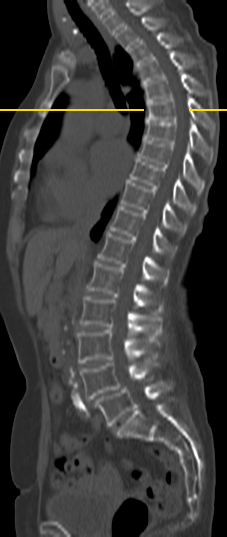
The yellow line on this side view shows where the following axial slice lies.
Level: T6.
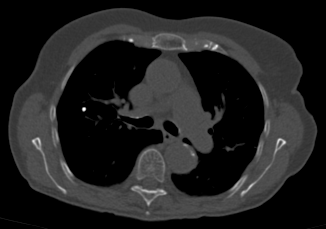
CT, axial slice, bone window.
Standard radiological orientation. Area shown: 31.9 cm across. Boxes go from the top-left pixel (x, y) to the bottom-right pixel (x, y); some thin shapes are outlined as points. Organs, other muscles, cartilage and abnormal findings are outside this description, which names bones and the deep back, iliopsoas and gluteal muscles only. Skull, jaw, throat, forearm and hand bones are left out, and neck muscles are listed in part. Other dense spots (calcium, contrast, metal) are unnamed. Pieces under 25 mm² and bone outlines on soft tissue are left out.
| Structure | Location |
|---|---|
| T6 | (137, 148) to (164, 181) and (131, 185) to (167, 204) |
| left rib 3 | (259, 83) to (267, 106) |
| left rib 4 | (265, 120) to (269, 135) |
| left rib 5 | (256, 142) to (262, 161) |
| left rib 6 | (226, 176) to (245, 198) |
| right rib 3 | (61, 63) to (74, 89) |
| right rib 4 | (49, 104) to (55, 121) |
| right rib 5 | (52, 128) to (58, 147) |
| right rib 6 | (60, 160) to (73, 183) |
| sternum | (146, 33) to (187, 50) |
| left scapula | (241, 138) to (285, 195) |
| right scapula | (32, 137) to (65, 192) |
| left paraspinal muscles | (154, 197) to (181, 210) |
| right paraspinal muscles | (117, 193) to (142, 207) |